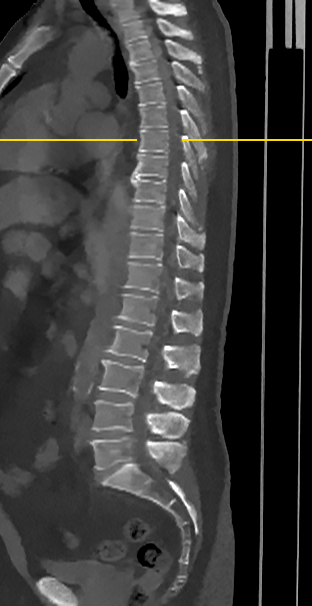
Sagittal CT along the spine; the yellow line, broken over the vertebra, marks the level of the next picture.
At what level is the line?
Level: T7.
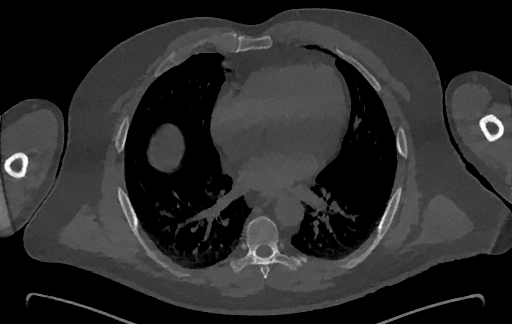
Transverse CT slice, bone window.
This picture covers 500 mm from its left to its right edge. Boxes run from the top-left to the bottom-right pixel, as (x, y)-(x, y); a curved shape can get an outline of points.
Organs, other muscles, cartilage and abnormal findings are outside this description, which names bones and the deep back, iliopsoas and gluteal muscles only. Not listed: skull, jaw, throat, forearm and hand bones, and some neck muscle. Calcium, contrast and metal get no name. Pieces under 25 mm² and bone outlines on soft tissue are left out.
| Structure | Location |
|---|---|
| part of T6 | (261, 267)-(269, 278) |
| T7 vertebra | (233, 216)-(297, 268) |
| left 5th rib | outline (335, 48) (359, 62) (379, 84) (379, 90) (375, 89) (363, 73) (350, 61) (341, 57) |
| left 6th rib | (397, 127)-(407, 157) |
| left 7th rib | outline (398, 187) (399, 201) (384, 235) (354, 266) (338, 266) (355, 256) (359, 258) (372, 246) (378, 235) (381, 218) and (294, 255)-(308, 264) and (280, 241)-(286, 248) |
| right 5th rib | (155, 51)-(174, 75) |
| right 6th rib | (115, 116)-(128, 152) |
| right 7th rib | outline (118, 187) (130, 201) (136, 215) (137, 234) (145, 246) (158, 261) (172, 270) (188, 275) (178, 277) (147, 254) (146, 248) (127, 221) (118, 198) and (241, 243)-(245, 250) and (224, 260)-(232, 265) |
| sternum | (236, 36)-(271, 51) |
| left humerus | (479, 114)-(504, 140) |
| right humerus | (3, 152)-(28, 179) |
| left deep back muscles | (269, 267)-(314, 287) |
| right deep back muscles | (215, 267)-(260, 291) |